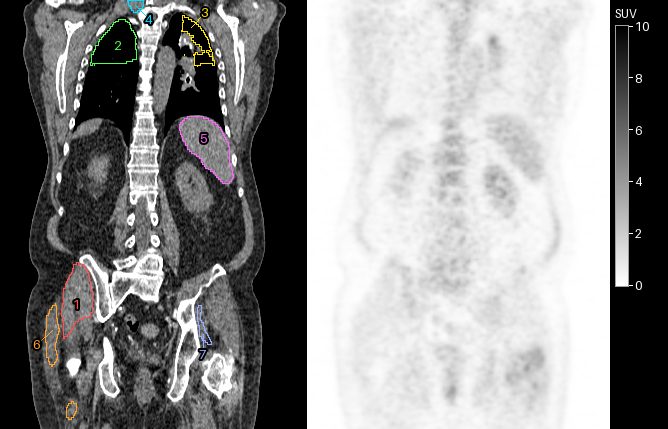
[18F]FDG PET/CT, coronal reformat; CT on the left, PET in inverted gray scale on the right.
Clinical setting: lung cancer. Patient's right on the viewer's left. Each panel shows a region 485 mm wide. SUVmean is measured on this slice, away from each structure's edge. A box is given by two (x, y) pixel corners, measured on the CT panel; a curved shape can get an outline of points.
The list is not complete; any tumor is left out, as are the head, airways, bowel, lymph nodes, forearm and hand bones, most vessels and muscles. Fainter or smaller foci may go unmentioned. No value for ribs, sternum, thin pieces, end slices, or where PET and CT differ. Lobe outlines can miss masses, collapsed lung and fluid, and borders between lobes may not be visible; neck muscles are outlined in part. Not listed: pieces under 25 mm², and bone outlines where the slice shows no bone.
The plane lies in the back part of the trunk.
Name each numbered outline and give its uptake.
1: right gluteus medius, SUVmean about 1.0
2: right upper lobe, SUVmean about 0.6
3: left upper lobe, SUVmean about 0.6
4: right deep back muscles, SUVmean about 1.8
5: spleen, SUVmean about 2.0
6: right gluteus maximus, SUVmean about 0.9
7: left gluteus minimus
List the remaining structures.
Left kidney: (175, 163)-(211, 211); SUVmean about 2.3
Right kidney: (88, 157)-(107, 181)
Liver: (75, 120)-(101, 136); SUVmean about 1.7
Left lower lobe: (165, 64)-(223, 134) and (163, 13)-(183, 57); SUVmean about 0.7
Right lower lobe: (75, 60)-(137, 143); SUVmean about 0.6
Aorta: (154, 47)-(174, 113); SUVmean about 1.6
Pulmonary artery: (181, 60)-(194, 74)
Left deep back muscles: (154, 0)-(170, 6)
Left gluteus medius: (202, 275)-(237, 347); SUVmean about 0.8
Left psoas: (160, 187)-(177, 265); SUVmean about 0.8
Left iliopsoas: (179, 274)-(206, 297); SUVmean about 0.8
Right psoas: (115, 184)-(126, 222) and (115, 227)-(122, 243); SUVmean about 0.9
Left ilium, acetabulum and ischium: outline (215, 264) (219, 264) (224, 273) (219, 274) (208, 286) (203, 286) (193, 303) (198, 351) (187, 367) (188, 377) (184, 392) (181, 398) (173, 402) (169, 398) (168, 392) (173, 385) (175, 356) (182, 332) (176, 317) (176, 311) (182, 300) (193, 296) (200, 283) (205, 283) (208, 280); SUVmean about 1.3
Right ilium: (79, 255)-(112, 321); SUVmean about 1.6
Right hip bone: (98, 337)-(118, 396); SUVmean about 1.1
Sacrum: (110, 270)-(162, 310); SUVmean about 1.8
Right clavicle: (70, 0)-(80, 3)
Left femur: (202, 352)-(231, 398); SUVmean about 2.1
Right femur: (67, 358)-(79, 377)
Left humerus: (253, 2)-(257, 8)
Left scapula: outline (219, 4) (221, 4) (222, 10) (227, 15) (236, 15) (237, 36) (241, 39) (243, 45) (242, 83) (235, 104) (236, 66) (233, 37) (228, 24) (219, 16) (217, 10); SUVmean about 1.2
Right scapula: outline (66, 19) (71, 22) (82, 21) (82, 23) (77, 29) (73, 30) (67, 45) (62, 79) (64, 110) (61, 111) (55, 85) (55, 75) (58, 58) (66, 46) and (46, 0)-(64, 6); SUVmean about 1.2
Vertebrae (parts of 17 levels): (146, 0)-(151, 5) and (138, 2)-(173, 16) and (138, 15)-(161, 35) and (140, 34)-(158, 48) and (140, 47)-(154, 61) and (140, 60)-(153, 74) and (140, 73)-(151, 87) and (137, 88)-(151, 98) and (136, 101)-(151, 115) and (133, 116)-(156, 130) and (131, 133)-(158, 147) and (127, 150)-(158, 166) and (128, 170)-(158, 188) and (129, 191)-(156, 209) and (126, 214)-(133, 224) and (151, 214)-(156, 224) and (124, 234)-(134, 246) and (151, 234)-(158, 246) and (113, 255)-(135, 269) and (134, 255)-(162, 273); SUVmean about 2.4
Right ribs: (130, 19)-(136, 23) and (96, 24)-(104, 35) and (138, 30)-(139, 36) and (85, 45)-(90, 53) and (81, 58)-(86, 66) and (79, 71)-(83, 80) and (76, 84)-(81, 93) and (74, 99)-(78, 110) and (69, 118)-(74, 128) and (63, 142)-(67, 153) and (57, 172)-(60, 181) and (59, 206)-(62, 214)
Left ribs: (176, 6)-(192, 12) and (162, 21)-(165, 27) and (208, 34)-(212, 40) and (216, 49)-(219, 57) and (218, 62)-(223, 68) and (219, 73)-(224, 81) and (218, 88)-(224, 98) and (221, 105)-(226, 115) and (225, 126)-(229, 136) and (232, 154)-(235, 166) and (239, 187)-(242, 196)
A focus of increased uptake lies in the chest, left of the midline, at (183, 37)-(187, 44); peak SUV 4.1 in this picture.